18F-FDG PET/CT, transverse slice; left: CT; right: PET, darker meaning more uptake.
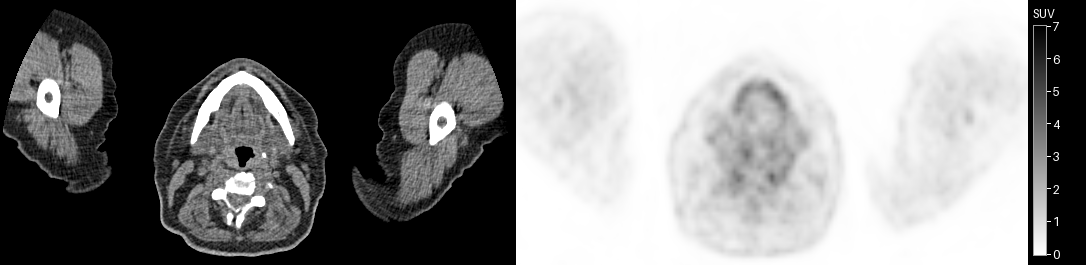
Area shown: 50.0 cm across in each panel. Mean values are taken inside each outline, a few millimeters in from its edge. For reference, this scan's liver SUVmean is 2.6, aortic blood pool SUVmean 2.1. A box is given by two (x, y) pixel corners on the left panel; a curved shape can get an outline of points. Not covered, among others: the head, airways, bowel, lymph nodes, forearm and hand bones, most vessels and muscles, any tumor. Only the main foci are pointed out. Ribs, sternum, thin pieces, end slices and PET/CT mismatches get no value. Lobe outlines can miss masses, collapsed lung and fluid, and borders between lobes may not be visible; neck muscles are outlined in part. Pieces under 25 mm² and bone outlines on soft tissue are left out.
Level of the upper cervical spine.
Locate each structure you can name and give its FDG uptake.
Structures:
Left humerus: (429, 102)-(454, 144); SUVmean about 1.0
Right humerus: (37, 78)-(59, 117); SUVmean about 1.0
Cervical vertebrae (parts of two levels): (235, 172)-(253, 180) and outline (231, 178) (233, 178) (234, 185) (240, 189) (247, 189) (253, 183) (253, 191) (246, 194) (245, 192) (226, 189) (225, 196) (214, 199) (212, 192) (217, 189) (225, 190) (226, 181) and (252, 197)-(263, 205) and (237, 200)-(262, 226) and (228, 213)-(233, 223)
A focus of increased uptake lies at the level of the upper neck, over 4 cm in front of the spine, at (255, 90)-(264, 102); peak SUV 4.2 in this picture.